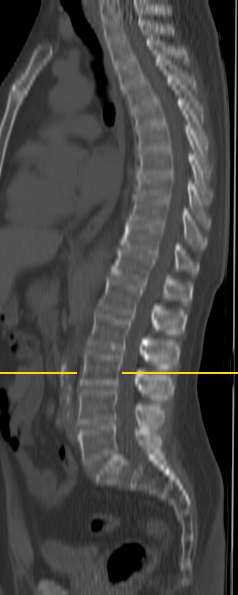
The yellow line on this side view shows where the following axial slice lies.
The slice is at L3.
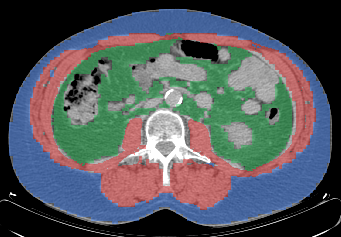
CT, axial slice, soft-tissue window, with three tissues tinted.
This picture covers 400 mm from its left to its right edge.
Tissue areas on this L3 slice:
Green: visceral fat, 176 cm²
Red: skeletal muscle, 180 cm²
Blue: subcutaneous fat, 238 cm²